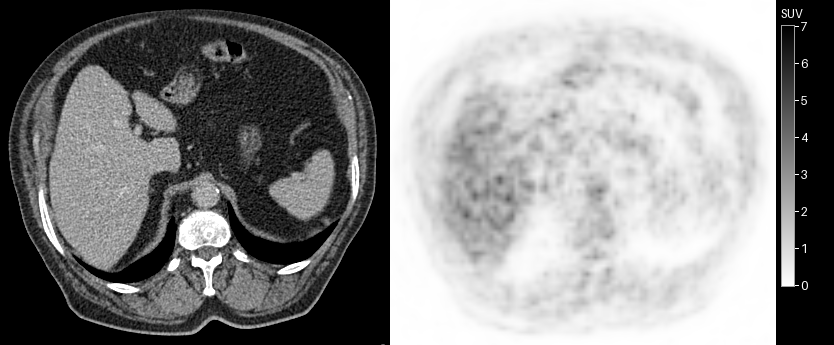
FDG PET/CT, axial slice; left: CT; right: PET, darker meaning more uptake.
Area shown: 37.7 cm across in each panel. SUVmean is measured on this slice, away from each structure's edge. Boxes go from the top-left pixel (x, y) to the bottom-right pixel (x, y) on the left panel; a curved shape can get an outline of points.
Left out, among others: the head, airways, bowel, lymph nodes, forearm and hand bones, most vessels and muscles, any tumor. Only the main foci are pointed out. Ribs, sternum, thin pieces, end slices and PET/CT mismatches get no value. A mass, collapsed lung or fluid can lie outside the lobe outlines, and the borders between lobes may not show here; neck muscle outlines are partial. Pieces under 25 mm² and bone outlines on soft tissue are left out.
Lower chest and upper abdomen.
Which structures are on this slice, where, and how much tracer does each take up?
[{"structure": "liver", "location": "(48, 65) to (180, 269) and (131, 91) to (175, 132)", "uptake": "SUVmean 2.1"}, {"structure": "left lower lobe", "location": "outline (230, 207) (236, 221) (248, 234) (271, 244) (301, 244) (331, 225) (335, 226) (306, 258) (274, 263) (253, 255) (237, 238) (231, 226)", "uptake": "SUVmean 0.1"}, {"structure": "right lower lobe", "location": "outline (171, 222) (175, 228) (172, 249) (164, 263) (150, 275) (135, 281) (111, 281) (84, 266) (108, 274) (126, 270) (161, 246)", "uptake": "SUVmean 0.2"}, {"structure": "spleen", "location": "(270, 150) to (333, 219)", "uptake": "SUVmean 1.0"}, {"structure": "stomach", "location": "(161, 67) to (198, 104) and (241, 125) to (260, 156)", "uptake": "SUVmean 1.4"}, {"structure": "aorta", "location": "(191, 182) to (220, 207)", "uptake": "SUVmean 2.4"}, {"structure": "inferior vena cava", "location": "(148, 160) to (170, 173)"}, {"structure": "portal and splenic vein", "location": "(133, 127) to (141, 135) and (293, 173) to (300, 178)"}, {"structure": "left deep back muscles", "location": "(216, 265) to (286, 307)", "uptake": "SUVmean 1.0"}, {"structure": "right deep back muscles", "location": "(133, 271) to (201, 315)", "uptake": "SUVmean 1.1"}, {"structure": "vertebra", "location": "(179, 213) to (230, 249) and outline (217, 256) (221, 257) (221, 261) (213, 267) (210, 276) (213, 293) (208, 295) (204, 292) (207, 286) (204, 271) (201, 267) (193, 266) (191, 260) (193, 257) (209, 262)", "uptake": "SUVmean 1.4"}, {"structure": "right ribs", "location": "outline (40, 187) (43, 190) (49, 223) (61, 252) (54, 246) (45, 230) (39, 206) and (167, 258) to (180, 270) and (107, 284) to (136, 292)"}, {"structure": "left ribs", "location": "(351, 156) to (358, 196) and (233, 250) to (249, 261) and (279, 260) to (309, 273)"}]